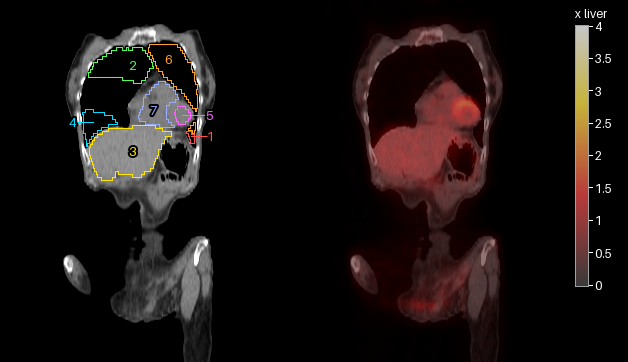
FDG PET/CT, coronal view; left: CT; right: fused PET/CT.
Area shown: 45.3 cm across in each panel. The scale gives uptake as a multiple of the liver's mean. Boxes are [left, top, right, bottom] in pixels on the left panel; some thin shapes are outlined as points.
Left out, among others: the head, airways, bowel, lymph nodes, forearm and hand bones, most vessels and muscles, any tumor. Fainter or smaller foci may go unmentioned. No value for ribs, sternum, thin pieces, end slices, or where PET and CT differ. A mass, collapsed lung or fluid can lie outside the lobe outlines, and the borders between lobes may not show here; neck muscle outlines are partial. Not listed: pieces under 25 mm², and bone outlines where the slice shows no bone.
The plane lies in the front part of the trunk.
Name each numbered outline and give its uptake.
1: left lower lobe
2: right upper lobe, mean uptake 0.2 times the liver's
3: liver, here 0.9 times the whole liver's mean
4: right lower lobe, mean uptake 0.2 times the liver's
5: left ventricle, mean uptake 1.1 times the liver's
6: left upper lobe, mean uptake 0.2 times the liver's
7: right ventricle, mean uptake 0.8 times the liver's
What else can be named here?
Right middle lobe: [81, 78, 139, 124]; mean uptake 0.2 times the liver's
Stomach: [159, 137, 188, 183]; mean uptake 0.4 times the liver's
Myocardium: [167, 100, 193, 124]
Right atrium: [127, 94, 142, 118]; mean uptake 0.6 times the liver's
Left gluteus minimus: [200, 253, 204, 261]
Left iliopsoas: [183, 256, 195, 295]; mean uptake 0.3 times the liver's
Left ilium: [194, 240, 207, 264]
Right ilium: [64, 256, 71, 270]
Sternum: [129, 31, 155, 46]
Right ribs: [105, 47, 109, 52] and [88, 62, 90, 68] and [81, 78, 84, 83] and [78, 94, 80, 99] and [78, 112, 81, 124] and [82, 147, 89, 161]
Left ribs: [182, 44, 185, 52] and [192, 62, 194, 68] and [197, 78, 199, 86] and [199, 97, 202, 102] and [197, 119, 201, 130] and [194, 147, 198, 161]